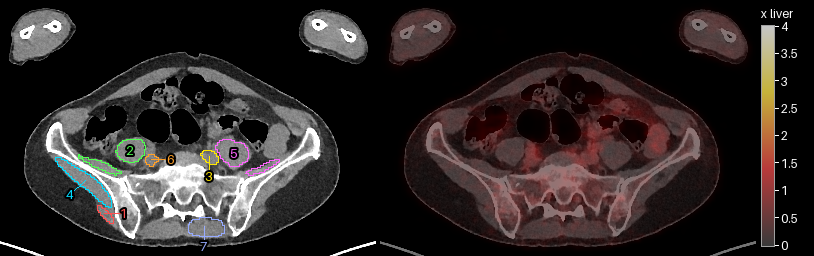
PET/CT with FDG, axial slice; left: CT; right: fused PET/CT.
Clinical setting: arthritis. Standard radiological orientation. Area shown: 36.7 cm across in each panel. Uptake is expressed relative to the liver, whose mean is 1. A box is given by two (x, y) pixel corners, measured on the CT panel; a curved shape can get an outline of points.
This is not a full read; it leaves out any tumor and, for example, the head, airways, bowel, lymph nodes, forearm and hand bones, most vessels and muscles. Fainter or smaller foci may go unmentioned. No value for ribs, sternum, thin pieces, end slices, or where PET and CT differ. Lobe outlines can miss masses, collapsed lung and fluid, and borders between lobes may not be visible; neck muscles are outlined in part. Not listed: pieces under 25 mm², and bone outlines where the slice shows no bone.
Pelvis.
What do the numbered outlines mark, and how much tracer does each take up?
1: right gluteus maximus
2: right psoas and iliacus, mean uptake 0.2 times the liver's
3: left iliac vein
4: right gluteus medius, mean uptake 0.2 times the liver's
5: left psoas and iliacus, mean uptake 0.2 times the liver's
6: right iliac vein
7: left deep back muscles, mean uptake 0.3 times the liver's
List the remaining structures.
Left iliac artery: (211, 143)-(216, 149)
Right iliac artery: (146, 145)-(154, 153)
Right deep back muscles: (143, 214)-(179, 236); mean uptake 0.2 times the liver's
Left gluteus medius: outline (306, 157) (307, 166) (298, 175) (286, 182) (264, 206) (255, 207) (255, 200) (269, 180); mean uptake 0.1 times the liver's
Left ilium: outline (307, 126) (311, 126) (320, 139) (318, 157) (306, 157) (290, 164) (259, 187) (245, 227) (237, 237) (233, 237) (227, 216) (244, 179) (262, 175) (292, 155) (302, 143); mean uptake 0.3 times the liver's
Right ilium: outline (55, 121) (60, 121) (63, 140) (78, 159) (98, 172) (123, 178) (126, 192) (140, 213) (134, 238) (127, 237) (118, 224) (114, 202) (107, 188) (91, 172) (47, 151) (47, 129); mean uptake 0.4 times the liver's
Sacrum: (124, 164)-(242, 215) and (164, 205)-(203, 221); mean uptake 0.4 times the liver's